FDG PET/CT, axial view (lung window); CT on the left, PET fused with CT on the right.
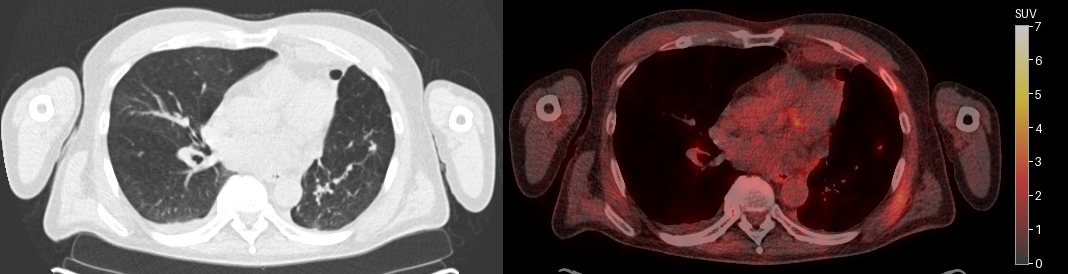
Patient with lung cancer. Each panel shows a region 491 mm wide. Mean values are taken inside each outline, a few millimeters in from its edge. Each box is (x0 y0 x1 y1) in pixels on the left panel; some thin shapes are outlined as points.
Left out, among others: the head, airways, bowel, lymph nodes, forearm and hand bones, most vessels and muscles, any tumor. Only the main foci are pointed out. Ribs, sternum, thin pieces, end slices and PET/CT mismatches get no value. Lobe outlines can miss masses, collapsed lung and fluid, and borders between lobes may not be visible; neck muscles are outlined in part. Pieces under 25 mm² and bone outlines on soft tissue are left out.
Chest.
[{"structure": "left lower lobe", "location": "(291 131 394 230)", "uptake": "SUVmean 0.5"}, {"structure": "right lower lobe", "location": "(107 125 234 230) and (197 145 208 153)", "uptake": "SUVmean 0.4"}, {"structure": "right middle lobe", "location": "(109 70 217 145)", "uptake": "SUVmean 0.4"}, {"structure": "left upper lobe", "location": "(323 65 393 152)", "uptake": "SUVmean 0.3"}, {"structure": "right upper lobe", "location": "(131 46 274 104)", "uptake": "SUVmean 0.3"}, {"structure": "myocardium", "location": "(280 80 337 139)", "uptake": "SUVmean 1.4"}, {"structure": "left atrium", "location": "(220 128 293 170)", "uptake": "SUVmean 1.5"}, {"structure": "right atrium", "location": "(218 105 223 112)"}, {"structure": "right ventricle", "location": "(257 63 302 102)", "uptake": "SUVmean 1.2"}, {"structure": "aorta", "location": "(228 96 267 129) and (274 179 300 206)", "uptake": "SUVmean 1.8"}, {"structure": "left deep back muscles", "location": "(257 234 297 253)", "uptake": "SUVmean 0.8"}, {"structure": "right deep back muscles", "location": "(208 234 245 252)", "uptake": "SUVmean 1.2"}, {"structure": "left humerus", "location": "(449 106 471 131)", "uptake": "SUVmean 0.5"}, {"structure": "right humerus", "location": "(29 95 53 121)", "uptake": "SUVmean 0.8"}, {"structure": "right scapula", "location": "(99 207 125 234)"}, {"structure": "sternum", "location": "(235 31 270 46)"}, {"structure": "vertebrae (parts of two levels)", "location": "(227 178 267 202) and (254 216 267 227) and (232 217 243 227) and (235 227 265 244)"}, {"structure": "right ribs", "location": "(154 37 182 50) and (111 65 128 85) and (100 113 108 133) and (104 160 117 196) and outline 223,209 230,211 230,219 206,240 166,244 155,238 154,234 191,234 207,225 218,210"}, {"structure": "left ribs", "location": "(321 42 359 61) and (374 70 388 90) and (392 113 402 133) and (385 159 396 190) and outline 269,205 283,221 305,233 314,236 350,233 327,244 292,239 266,217"}]
Focal uptake in the chest, left of the midline, at (388 191 395 208): peak SUV 3.3 in this picture.